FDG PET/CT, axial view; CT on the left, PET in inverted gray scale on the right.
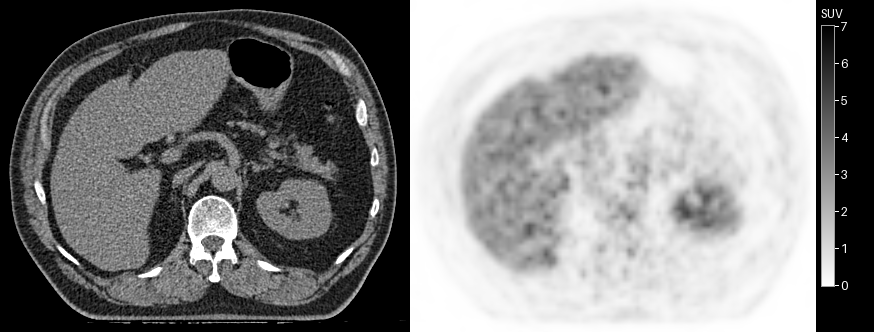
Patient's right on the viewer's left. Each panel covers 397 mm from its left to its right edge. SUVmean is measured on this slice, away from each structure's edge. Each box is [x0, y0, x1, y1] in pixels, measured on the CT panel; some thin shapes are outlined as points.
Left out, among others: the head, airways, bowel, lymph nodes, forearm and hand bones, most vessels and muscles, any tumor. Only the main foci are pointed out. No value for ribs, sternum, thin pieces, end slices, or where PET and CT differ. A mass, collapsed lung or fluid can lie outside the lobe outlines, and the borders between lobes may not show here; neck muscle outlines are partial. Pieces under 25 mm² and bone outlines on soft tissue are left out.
The slice passes through the abdomen.
Structures:
- Left adrenal gland: [251, 162, 273, 171]
- Left kidney: [255, 178, 331, 239]; SUVmean 3.0, similar to the liver
- Liver: [51, 49, 228, 270]; SUVmean 2.8
- Pancreas: [292, 142, 336, 179] and [268, 135, 293, 148] and [239, 121, 264, 134]; SUVmean 1.1, well below the liver
- Stomach: [226, 37, 293, 111]; SUVmean 0.4, well below the liver
- Aorta: [211, 163, 238, 190]; SUVmean 2.0, below the liver
- Inferior vena cava: [172, 166, 193, 184]
- Portal and splenic vein: [160, 148, 181, 164] and [263, 148, 287, 159]
- Left deep back muscles: [222, 258, 311, 302]; SUVmean 0.7
- Right deep back muscles: [114, 263, 205, 302]; SUVmean 0.7
- Vertebrae (parts of two levels): [188, 195, 236, 264] and [199, 251, 210, 259] and [209, 251, 228, 281]; SUVmean 1.8
- Right ribs: [34, 182, 44, 201] and [57, 246, 77, 264] and [139, 268, 159, 276]
- Left ribs: [356, 100, 365, 124] and [371, 148, 378, 164] and [371, 198, 378, 214] and [336, 248, 351, 262] and [259, 262, 279, 270]
On PET there is increased uptake at [268, 202, 281, 217] and [293, 194, 299, 202], in or next to the left kidney (highest among them: peak SUV 5.1 in this picture).